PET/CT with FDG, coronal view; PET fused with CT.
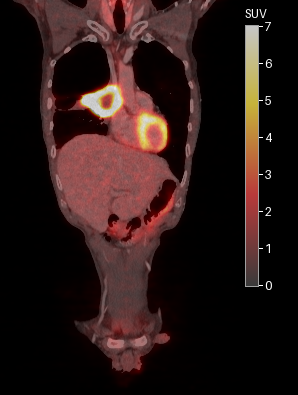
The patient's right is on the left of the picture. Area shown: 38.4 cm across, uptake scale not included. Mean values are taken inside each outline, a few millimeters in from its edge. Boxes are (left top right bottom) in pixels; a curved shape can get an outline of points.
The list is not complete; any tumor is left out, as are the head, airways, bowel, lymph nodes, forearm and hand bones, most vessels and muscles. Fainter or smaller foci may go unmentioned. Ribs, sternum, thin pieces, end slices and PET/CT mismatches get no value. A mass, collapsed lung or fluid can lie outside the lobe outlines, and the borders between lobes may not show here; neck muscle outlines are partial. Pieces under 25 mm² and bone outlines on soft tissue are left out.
The plane lies in the front part of the trunk.
[{"structure": "liver", "location": "(57 134 169 230)", "uptake": "mean SUV 1.3"}, {"structure": "lower lobe of the left lung", "location": "(169 161 183 180)"}, {"structure": "lower lobe of the right lung", "location": "(54 112 93 147)", "uptake": "mean SUV 0.4"}, {"structure": "middle lobe of the right lung", "location": "(60 106 106 133)", "uptake": "mean SUV 0.5"}, {"structure": "upper lobe of the left lung", "location": "(133 40 188 162)", "uptake": "mean SUV 0.2"}, {"structure": "upper lobe of the right lung", "location": "(52 41 108 111)", "uptake": "mean SUV 0.2"}, {"structure": "stomach with its contents", "location": "outline 164,177 170,177 174,182 171,206 141,225 135,238 130,240 128,244 125,243 125,236 127,235 124,230 125,222 128,221 126,222 126,231 132,234 141,224 147,221 146,216 139,217 143,213 143,207 155,194 155,189", "uptake": "mean SUV 1.0"}, {"structure": "left lobe of the thyroid", "location": "(125 4 132 26)"}, {"structure": "right lobe of the thyroid", "location": "(101 0 115 31)", "uptake": "mean SUV 1.9"}, {"structure": "heart muscle", "location": "(139 112 168 150)", "uptake": "mean SUV 6.3"}, {"structure": "right atrium", "location": "(110 105 128 138)", "uptake": "mean SUV 1.7"}, {"structure": "left ventricle", "location": "(146 119 164 147)", "uptake": "mean SUV 2.5"}, {"structure": "right ventricle", "location": "outline 139,103 152,106 152,111 143,111 138,116 138,139 145,149 127,145 120,140 129,126 129,117 141,113 141,105", "uptake": "mean SUV 1.8"}, {"structure": "aorta", "location": "(118 66 137 111)", "uptake": "mean SUV 1.4"}, {"structure": "portal or splenic vein", "location": "(110 189 122 195)"}, {"structure": "pulmonary artery", "location": "(135 90 151 105)", "uptake": "mean SUV 1.2"}, {"structure": "left pubic bone near the pubic tubercle", "location": "(130 335 146 345)"}, {"structure": "right pubic bone near the pubic tubercle", "location": "(107 338 123 347)"}, {"structure": "left clavicle", "location": "(130 20 146 38)", "uptake": "mean SUV 0.7"}, {"structure": "right clavicle", "location": "(87 20 107 40)"}, {"structure": "right ribs", "location": "(82 33 96 41) and (64 47 69 51) and (51 60 54 65) and (48 79 51 86) and (48 97 51 107) and (50 121 53 128) and (51 144 54 156) and (55 174 61 188) and (61 199 65 205)"}, {"structure": "left ribs", "location": "(142 33 153 41) and (167 46 171 51) and (183 60 187 68) and (188 81 192 87) and (189 99 192 111) and (188 123 190 130) and (186 144 188 155) and (181 171 185 185) and (176 197 180 205)"}]